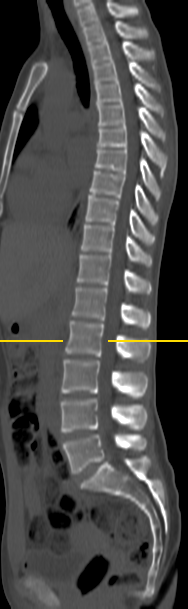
The yellow line on this side view shows where the following axial slice lies.
The line crosses the L2 vertebral body.
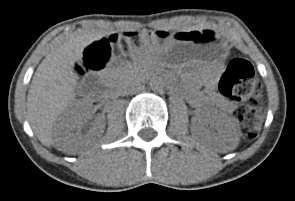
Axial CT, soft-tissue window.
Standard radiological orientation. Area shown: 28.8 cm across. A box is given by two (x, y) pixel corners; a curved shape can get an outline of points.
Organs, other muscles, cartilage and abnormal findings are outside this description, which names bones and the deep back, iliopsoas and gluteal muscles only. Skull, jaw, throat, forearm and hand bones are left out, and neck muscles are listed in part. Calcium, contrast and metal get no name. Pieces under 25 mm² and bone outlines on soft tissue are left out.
Labeled structures:
- L2 vertebra: outline (140, 94) (158, 95) (164, 100) (167, 108) (164, 133) (176, 142) (163, 141) (151, 146) (150, 176) (146, 173) (148, 155) (144, 148) (133, 144) (103, 147) (118, 142) (129, 133) (126, 109) (132, 98)
- Left 10th rib: (259, 65)-(265, 74)
- Left 11th rib: (266, 111)-(271, 124)
- Left 12th rib: (225, 154)-(235, 158)
- Right 10th rib: (25, 69)-(31, 82)
- Right 11th rib: (25, 122)-(31, 134)
- Left deep back muscles: (154, 146)-(216, 182)
- Right deep back muscles: (79, 149)-(144, 182)
- Left psoas: (169, 97)-(187, 134)
- Right psoas: (108, 103)-(124, 136)